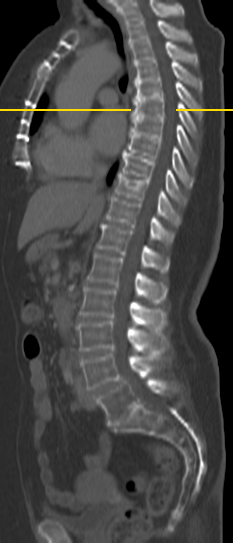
Sagittal CT along the spine; the yellow line, broken over the vertebra, marks the level of the next picture.
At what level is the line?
The line runs through the body of T6.
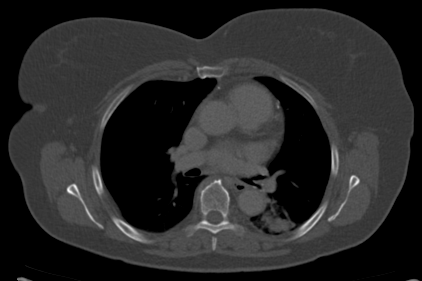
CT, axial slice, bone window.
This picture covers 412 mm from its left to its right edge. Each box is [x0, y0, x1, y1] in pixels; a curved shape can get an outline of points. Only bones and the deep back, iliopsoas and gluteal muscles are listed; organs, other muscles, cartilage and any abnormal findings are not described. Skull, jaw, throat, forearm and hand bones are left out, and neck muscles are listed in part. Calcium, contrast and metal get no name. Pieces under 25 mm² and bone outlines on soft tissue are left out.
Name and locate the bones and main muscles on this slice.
Anatomy:
- Part of T5: [212, 237, 215, 248]
- T6 vertebra: outline 215,180 220,180 229,196 227,221 240,226 243,233 238,235 231,228 221,228 213,233 199,227 187,236 185,229 190,225 204,219 217,225 224,219 218,210 210,210 204,216 201,212 202,189
- Left 4th rib: [281, 77, 317, 108]
- Left 5th rib: [331, 145, 338, 177]
- Left 6th rib: outline 326,201 323,213 309,230 297,238 285,241 285,239 292,237 296,230 307,220 311,219
- Right 4th rib: [101, 86, 130, 130]
- Right 5th rib: [93, 167, 104, 196]
- Right 6th rib: outline 113,217 126,223 138,233 152,239 152,241 142,242 125,235 113,221
- Sternum: [196, 66, 223, 78]
- Left scapula: [329, 175, 359, 220]
- Right scapula: [67, 184, 101, 227]
- Left deep back muscles: [219, 233, 255, 252]
- Right deep back muscles: [173, 231, 209, 250]